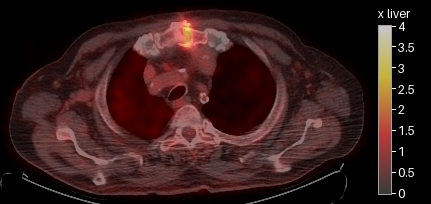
18F-FDG PET/CT, axial view; PET fused with CT.
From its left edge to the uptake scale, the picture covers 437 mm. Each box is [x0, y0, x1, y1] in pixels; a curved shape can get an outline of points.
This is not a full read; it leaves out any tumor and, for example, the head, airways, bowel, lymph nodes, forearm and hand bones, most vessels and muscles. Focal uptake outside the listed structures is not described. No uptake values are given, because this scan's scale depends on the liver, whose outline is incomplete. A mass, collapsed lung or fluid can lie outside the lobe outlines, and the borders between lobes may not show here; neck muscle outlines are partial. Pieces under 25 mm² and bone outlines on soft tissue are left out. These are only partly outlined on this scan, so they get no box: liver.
Lower neck and top of the chest.
| Structure | Location |
|---|---|
| upper lobe of the left lung | [203, 46, 273, 134] |
| upper lobe of the right lung | [107, 52, 171, 138] |
| left paraspinal muscles | [195, 144, 220, 164] |
| right paraspinal muscles | [159, 145, 186, 166] |
| left scapula | outline 309,118 319,118 321,124 318,127 310,125 305,131 303,140 283,152 281,160 289,167 288,170 279,170 272,160 260,158 268,157 271,153 279,153 295,143 301,137 306,120 and [246, 151, 256, 157] |
| right scapula | outline 62,122 73,130 78,144 87,153 104,158 124,157 98,164 80,155 70,139 57,138 56,128 and [93, 172, 104, 183] and [123, 152, 142, 164] |
| sternum | [154, 21, 207, 48] |
| vertebrae (parts of two levels) | [173, 105, 200, 126] and outline 198,124 205,135 216,139 217,145 200,141 190,147 177,142 161,149 162,142 173,137 180,128 181,136 190,143 196,135 196,130 190,125 |
| right rib | outline 100,86 104,90 105,103 111,120 119,133 108,125 99,109 95,97 |
| left ribs | [247, 42, 268, 63] and outline 277,95 282,100 282,107 276,120 262,136 249,143 239,145 221,140 203,126 205,121 220,133 230,136 251,134 268,117 |